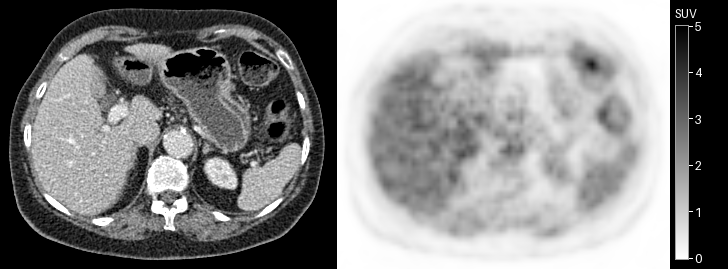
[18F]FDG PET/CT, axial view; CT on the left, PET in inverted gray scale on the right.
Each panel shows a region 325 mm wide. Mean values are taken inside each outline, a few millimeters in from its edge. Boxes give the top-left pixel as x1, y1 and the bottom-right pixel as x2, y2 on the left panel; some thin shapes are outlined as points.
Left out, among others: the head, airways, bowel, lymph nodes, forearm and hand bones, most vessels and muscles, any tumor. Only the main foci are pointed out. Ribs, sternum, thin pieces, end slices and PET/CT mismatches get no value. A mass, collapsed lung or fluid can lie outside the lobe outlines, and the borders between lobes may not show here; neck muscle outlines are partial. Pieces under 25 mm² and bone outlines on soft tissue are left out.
Abdomen.
[{"structure": "left adrenal gland", "location": "x1=203 y1=145 x2=210 y2=153"}, {"structure": "left kidney", "location": "x1=205 y1=159 x2=236 y2=188", "uptake": "SUVmean about 1.8"}, {"structure": "liver", "location": "x1=32 y1=54 x2=161 y2=215 and x1=123 y1=43 x2=175 y2=62", "uptake": "SUVmean about 2.4"}, {"structure": "spleen", "location": "x1=237 y1=143 x2=299 y2=210", "uptake": "SUVmean about 2.1"}, {"structure": "stomach", "location": "x1=119 y1=46 x2=252 y2=153", "uptake": "SUVmean about 0.9"}, {"structure": "aorta", "location": "x1=163 y1=131 x2=193 y2=158", "uptake": "SUVmean about 2.3"}, {"structure": "inferior vena cava", "location": "x1=131 y1=120 x2=159 y2=145", "uptake": "SUVmean about 1.8"}, {"structure": "portal and splenic vein", "location": "x1=103 y1=105 x2=127 y2=128 and x1=251 y1=160 x2=258 y2=167", "uptake": "SUVmean about 2.3"}, {"structure": "left deep back muscles", "location": "x1=176 y1=209 x2=231 y2=238", "uptake": "SUVmean about 1.4"}, {"structure": "right deep back muscles", "location": "x1=111 y1=211 x2=164 y2=236", "uptake": "SUVmean about 1.5"}, {"structure": "vertebrae (parts of two levels)", "location": "x1=148 y1=156 x2=185 y2=190 and x1=177 y1=199 x2=185 y2=205 and x1=152 y1=202 x2=161 y2=207 and outline 157,206 169,211 177,206 185,206 184,210 177,211 171,219 173,230 165,228 166,219 162,213 156,213 152,210"}, {"structure": "right ribs", "location": "x1=35 y1=83 x2=45 y2=98 and x1=25 y1=125 x2=30 y2=147 and x1=46 y1=196 x2=70 y2=215 and x1=94 y1=217 x2=113 y2=224"}, {"structure": "left ribs", "location": "x1=277 y1=51 x2=293 y2=68 and x1=297 y1=92 x2=304 y2=108 and x1=302 y1=139 x2=308 y2=164 and x1=257 y1=200 x2=279 y2=216 and x1=212 y1=212 x2=227 y2=219"}]